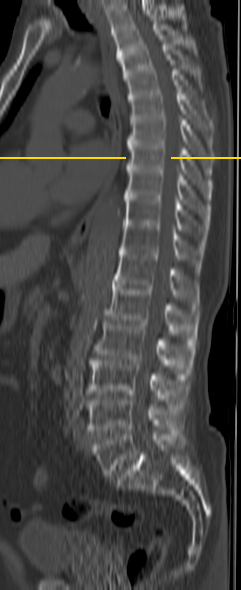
The yellow line on this side view shows where the following axial slice lies.
The slice is at T8.
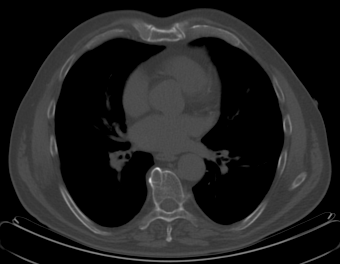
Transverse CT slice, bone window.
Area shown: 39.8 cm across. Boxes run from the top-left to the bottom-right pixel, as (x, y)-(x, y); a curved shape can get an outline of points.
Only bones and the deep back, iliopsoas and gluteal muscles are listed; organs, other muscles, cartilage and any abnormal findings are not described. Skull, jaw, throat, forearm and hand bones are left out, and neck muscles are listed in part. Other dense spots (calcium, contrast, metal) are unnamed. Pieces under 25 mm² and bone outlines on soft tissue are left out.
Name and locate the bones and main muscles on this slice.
| Structure | Location |
|---|---|
| part of T7 | (167, 224)-(171, 240) |
| T8 vertebra | (139, 168)-(196, 228) |
| left 5th rib | (274, 79)-(284, 101) |
| left 6th rib | (284, 116)-(290, 134) |
| left 7th rib | (278, 152)-(286, 174) |
| left 8th rib | outline (264, 202) (265, 205) (263, 209) (251, 223) (244, 228) (232, 230) (239, 226) |
| right 5th rib | (59, 57)-(71, 79) |
| right 6th rib | (47, 101)-(54, 118) |
| right 7th rib | (50, 137)-(56, 156) |
| right 8th rib | outline (62, 188) (76, 208) (94, 227) (109, 233) (100, 234) (88, 228) (65, 201) (60, 189) |
| sternum | (146, 26)-(179, 41) |
| left scapula | (292, 173)-(305, 188) |
| left deep back muscles | (174, 221)-(207, 238) |
| right deep back muscles | (135, 222)-(164, 241) |